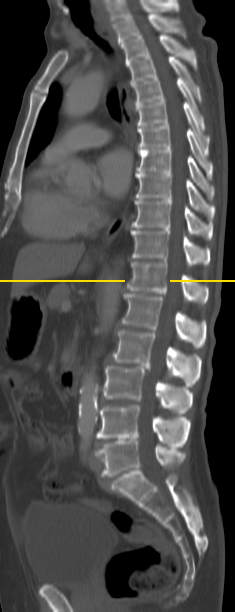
The yellow line on this side view shows where the following axial slice lies.
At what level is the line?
The line runs through the body of T12.
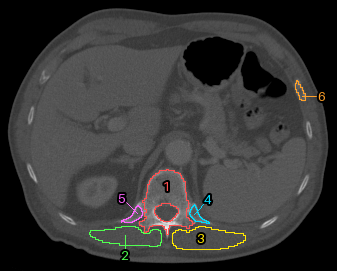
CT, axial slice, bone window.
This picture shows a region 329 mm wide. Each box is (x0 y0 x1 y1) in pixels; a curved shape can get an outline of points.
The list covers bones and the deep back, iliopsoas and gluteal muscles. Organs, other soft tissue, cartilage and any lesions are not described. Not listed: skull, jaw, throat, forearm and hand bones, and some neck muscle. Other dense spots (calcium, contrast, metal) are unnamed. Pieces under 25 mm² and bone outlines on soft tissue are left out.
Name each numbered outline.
1: T12 vertebra
2: right deep back muscles
3: left deep back muscles
4: left 12th rib
5: right 12th rib
6: left 8th rib
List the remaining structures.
Left 9th rib: (306 121 311 139)
Left 10th rib: (298 175 308 194)
Left 11th rib: (259 217 275 228)
Right 8th rib: (39 70 48 83)
Right 9th rib: (29 107 32 123)
Right 10th rib: (27 164 37 183)
Right 11th rib: (59 213 75 225)